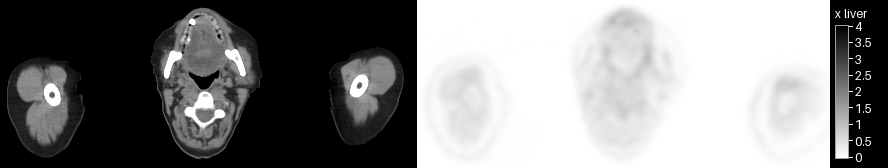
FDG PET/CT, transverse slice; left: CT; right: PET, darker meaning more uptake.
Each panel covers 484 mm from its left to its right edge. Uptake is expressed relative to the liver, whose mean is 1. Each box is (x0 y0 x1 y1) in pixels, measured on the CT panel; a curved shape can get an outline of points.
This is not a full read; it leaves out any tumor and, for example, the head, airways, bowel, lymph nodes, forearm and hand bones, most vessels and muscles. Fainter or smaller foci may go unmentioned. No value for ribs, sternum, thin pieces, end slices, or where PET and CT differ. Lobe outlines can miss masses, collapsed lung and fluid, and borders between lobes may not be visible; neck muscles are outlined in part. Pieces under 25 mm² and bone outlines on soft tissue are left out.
Level of the upper cervical spine.
Outlined structures:
- Left humerus: (351 73 368 95); mean uptake 0.6 times the liver's
- Right humerus: (44 83 59 104); mean uptake 0.4 times the liver's
- Cervical vertebrae (parts of two levels): (198 92 212 107) and (185 102 209 128) and (215 110 223 117)